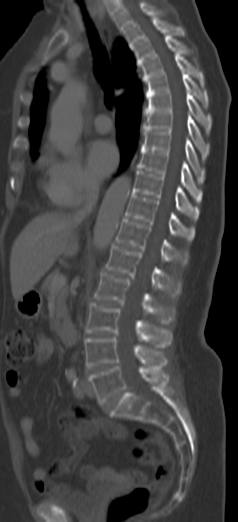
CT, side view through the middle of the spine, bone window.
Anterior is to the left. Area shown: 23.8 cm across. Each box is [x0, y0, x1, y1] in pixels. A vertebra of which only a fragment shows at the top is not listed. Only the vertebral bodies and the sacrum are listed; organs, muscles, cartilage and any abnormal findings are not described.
Vertebral bodies, top to bottom:
- C7: [106, 0, 122, 11] (only partly shown)
- T1: [115, 12, 129, 26]
- T2: [126, 26, 141, 41]
- T3: [135, 42, 152, 58]
- T4: [142, 58, 161, 76]
- T5: [148, 75, 167, 92]
- T6: [148, 93, 172, 110]
- T7: [146, 111, 172, 128]
- T8: [145, 132, 170, 150]
- T9: [140, 153, 167, 173]
- T10: [135, 174, 162, 194]
- T11: [127, 197, 156, 221]
- T12: [118, 222, 147, 246]
- L1: [107, 248, 139, 273]
- L2: [98, 276, 128, 299]
- L3: [87, 306, 119, 329]
- L4: [85, 339, 117, 365]
- L5: [91, 367, 123, 400]
- Sacrum and coccyx: [109, 384, 194, 512]